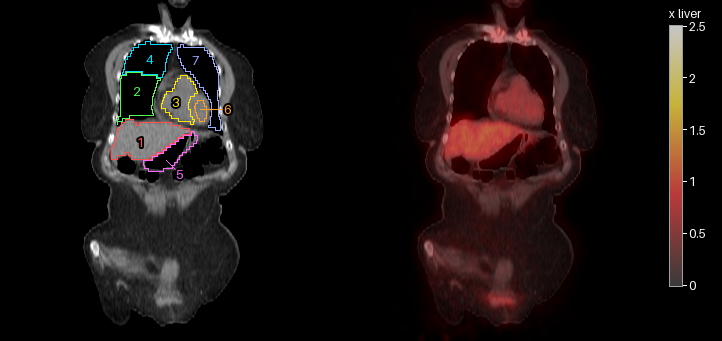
[18F]FDG PET/CT, coronal view; left: CT; right: fused PET/CT.
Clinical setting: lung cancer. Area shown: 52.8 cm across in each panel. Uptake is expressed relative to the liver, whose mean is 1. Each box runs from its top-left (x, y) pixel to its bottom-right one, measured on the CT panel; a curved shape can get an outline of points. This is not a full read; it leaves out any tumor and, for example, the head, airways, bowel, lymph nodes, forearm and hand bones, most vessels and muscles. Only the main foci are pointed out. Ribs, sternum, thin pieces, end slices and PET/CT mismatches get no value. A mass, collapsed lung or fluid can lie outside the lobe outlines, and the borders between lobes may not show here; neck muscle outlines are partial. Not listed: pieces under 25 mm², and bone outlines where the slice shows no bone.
The plane lies in the front part of the trunk.
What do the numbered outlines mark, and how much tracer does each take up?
1: liver, here 1.0 times the whole liver's mean
2: right middle lobe, mean uptake 0.2 times the liver's
3: right ventricle, mean uptake 0.6 times the liver's
4: right upper lobe, mean uptake 0.2 times the liver's
5: stomach, mean uptake 0.4 times the liver's
6: left ventricle
7: left upper lobe, mean uptake 0.2 times the liver's
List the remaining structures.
Myocardium: (189, 94) to (209, 124)
Right atrium: (156, 81) to (163, 93)
Right ilium: (90, 241) to (98, 256)
Left clavicle: (188, 31) to (192, 37)
Right clavicle: (151, 28) to (165, 37)
Sternum: (161, 31) to (191, 43)
Right ribs: (134, 38) to (138, 46) and (123, 50) to (127, 58) and (117, 72) to (120, 80) and (117, 94) to (119, 102) and (113, 113) to (116, 121) and (109, 135) to (113, 143)
Left ribs: (210, 50) to (213, 55) and (218, 66) to (220, 74) and (219, 88) to (220, 96) and (219, 106) to (221, 115) and (221, 125) to (226, 130) and (227, 141) to (231, 149)